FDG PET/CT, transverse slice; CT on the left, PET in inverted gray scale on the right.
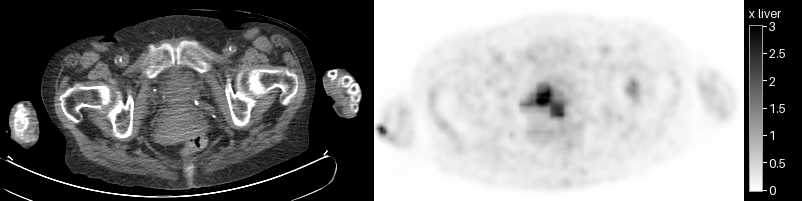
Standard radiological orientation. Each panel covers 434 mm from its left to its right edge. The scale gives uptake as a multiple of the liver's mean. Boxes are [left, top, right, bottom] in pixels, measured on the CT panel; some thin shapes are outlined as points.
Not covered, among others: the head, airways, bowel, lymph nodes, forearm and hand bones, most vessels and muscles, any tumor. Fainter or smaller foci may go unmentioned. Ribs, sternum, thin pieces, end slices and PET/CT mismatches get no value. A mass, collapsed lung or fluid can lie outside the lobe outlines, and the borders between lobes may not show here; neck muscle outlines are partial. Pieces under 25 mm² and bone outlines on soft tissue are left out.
The slice passes through the pelvis.
Structures:
Bladder: [161, 67, 201, 120]; peak above the display maximum of 3 x liver
Left femoral artery: [229, 45, 236, 52]
Right femoral artery: [115, 56, 120, 63]
Left femoral vein: [223, 48, 230, 55]
Right femoral vein: [121, 57, 127, 64]
Left gluteus maximus: outline 292,105 296,106 296,111 277,143 218,170 208,172 205,169 206,162 214,154 242,137 271,127; about 0.3 x liver
Right gluteus maximus: outline 69,127 75,128 90,140 156,160 166,165 172,176 147,176 118,171 99,164 80,151; about 0.3 x liver
Left iliopsoas muscle: [242, 48, 267, 64]; about 0.3 x liver
Right iliopsoas muscle: [90, 63, 110, 77]; about 0.3 x liver
Left acetabulum and ischium: [225, 79, 255, 126]; about 0.4 x liver
Left pubic bone near the pubic tubercle: [177, 41, 193, 63]
Left superior pubic ramus: [195, 53, 208, 72]
Right acetabulum and ischium: [108, 95, 133, 138]; about 0.3 x liver
Right pubis: [144, 44, 173, 77]
Coccyx or lowest sacrum: [187, 167, 191, 173]
Left femur: [236, 68, 297, 103]; about 0.5 x liver
Right femur: [60, 85, 121, 121]; about 0.3 x liver
On PET there is increased uptake at [161, 87, 189, 116], in or next to the bladder (peak above the display maximum of 3 x liver).
There is a focus of increased uptake in or next to an elbow, forearm or hand (up to 2.6 x liver), at [5, 127, 10, 132].